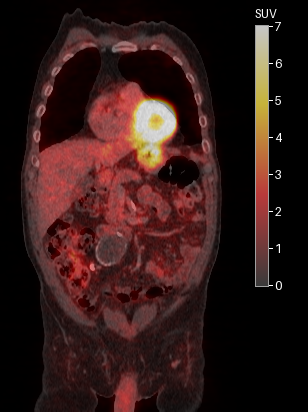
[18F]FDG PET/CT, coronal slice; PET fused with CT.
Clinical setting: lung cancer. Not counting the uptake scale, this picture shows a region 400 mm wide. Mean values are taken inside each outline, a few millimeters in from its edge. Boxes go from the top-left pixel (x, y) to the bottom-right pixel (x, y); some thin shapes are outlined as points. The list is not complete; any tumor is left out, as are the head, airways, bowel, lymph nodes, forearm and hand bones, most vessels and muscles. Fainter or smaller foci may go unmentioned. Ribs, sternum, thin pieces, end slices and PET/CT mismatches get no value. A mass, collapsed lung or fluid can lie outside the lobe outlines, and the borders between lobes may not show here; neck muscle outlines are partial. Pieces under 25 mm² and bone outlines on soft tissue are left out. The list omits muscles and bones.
The plane lies in the front part of the trunk.
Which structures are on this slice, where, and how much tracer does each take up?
Gallbladder, (70, 178) to (88, 199), SUVmean about 1.5. The liver is at (35, 140) to (137, 237), SUVmean about 1.8. The right middle lobe is at (40, 96) to (86, 149), SUVmean about 0.4. Left upper lobe, (119, 51) to (200, 143), SUVmean about 0.3. The right upper lobe is at (50, 49) to (99, 96), SUVmean about 0.3. Pancreas, outline (124, 169) (137, 172) (141, 178) (141, 183) (140, 181) (139, 183) (124, 181) (116, 185) (118, 189) (116, 196) (122, 210) (121, 218) (116, 222) (108, 222) (105, 218) (105, 210) (107, 208) (103, 204) (108, 199) (110, 187) (117, 172), SUVmean about 1.7. Stomach, (138, 146) to (167, 175) and (107, 172) to (111, 175), SUVmean about 4.2. Myocardium (133, 103) to (179, 145): over SUV 7, where the scale ends. The right atrium is at (87, 99) to (107, 138), SUVmean about 1.6. The left ventricle is at (145, 107) to (173, 139), over SUV 7, where the scale ends. The right ventricle is at (105, 88) to (148, 143), SUVmean about 2.4. Aorta (98, 234) to (126, 265): SUVmean about 0.6. The portal and splenic vein is at (95, 161) to (100, 169) and (117, 185) to (123, 190). Pulmonary artery at (125, 82) to (137, 87).